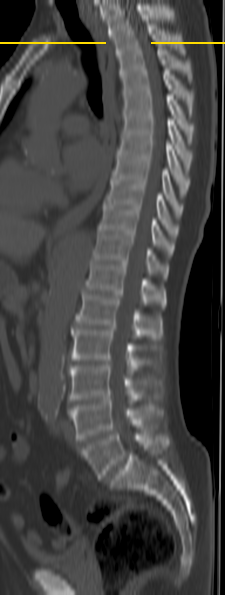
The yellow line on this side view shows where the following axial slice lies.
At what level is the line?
Level: T2.
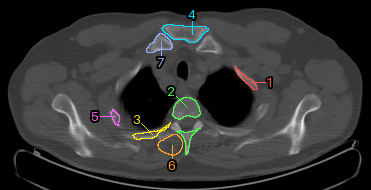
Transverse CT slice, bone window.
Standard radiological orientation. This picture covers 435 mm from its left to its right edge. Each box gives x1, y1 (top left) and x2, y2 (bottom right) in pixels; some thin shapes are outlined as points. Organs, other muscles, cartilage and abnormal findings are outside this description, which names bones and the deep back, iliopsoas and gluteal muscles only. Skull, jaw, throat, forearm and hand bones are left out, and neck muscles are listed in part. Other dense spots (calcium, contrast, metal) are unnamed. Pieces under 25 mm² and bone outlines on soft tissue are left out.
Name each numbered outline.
1: left 1st rib
2: T2 vertebra
3: right 3rd rib
4: sternum
5: right 2nd rib
6: right deep back muscles
7: right clavicle
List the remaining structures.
Part of T3: x1=158 y1=132 x2=170 y2=139 and x1=171 y1=123 x2=180 y2=130 and x1=205 y1=130 x2=217 y2=136 and x1=193 y1=121 x2=201 y2=129
Left 2nd rib: x1=256 y1=104 x2=266 y2=119
Left 3rd rib: x1=205 y1=122 x2=246 y2=136
Right 1st rib: x1=116 y1=63 x2=140 y2=92
Left clavicle: x1=196 y1=34 x2=224 y2=53
Left scapula: outline 311,93 318,97 320,106 304,117 305,135 297,152 288,154 290,139 278,134 247,143 234,150 243,141 261,138 282,128 299,101
Right scapula: outline 60,93 71,99 85,124 99,138 113,144 129,141 138,145 139,149 135,151 126,146 104,146 98,140 89,139 87,146 93,155 77,153 76,143 68,132 67,116 57,112 52,106 53,99
Left deep back muscles: x1=192 y1=133 x2=217 y2=154